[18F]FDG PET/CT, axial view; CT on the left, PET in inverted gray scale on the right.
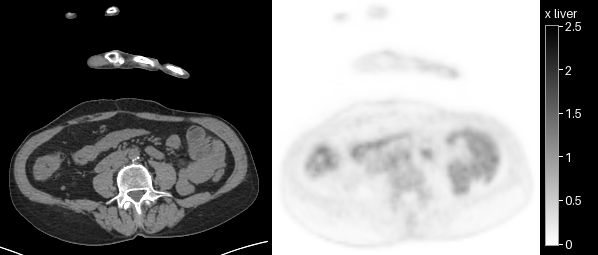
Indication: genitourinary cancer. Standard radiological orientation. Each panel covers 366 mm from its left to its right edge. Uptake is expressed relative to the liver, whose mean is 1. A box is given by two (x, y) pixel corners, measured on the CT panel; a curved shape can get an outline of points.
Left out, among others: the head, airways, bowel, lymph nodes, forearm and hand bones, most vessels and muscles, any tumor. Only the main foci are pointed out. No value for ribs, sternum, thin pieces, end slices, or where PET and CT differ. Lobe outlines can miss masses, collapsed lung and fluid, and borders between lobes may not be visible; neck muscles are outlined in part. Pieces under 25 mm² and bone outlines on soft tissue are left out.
Abdomen.
Aorta, (127, 148)-(138, 160), mean uptake 0.8 times the liver's. Inferior vena cava at (115, 158)-(126, 165). The left deep back muscles are at (144, 201)-(181, 230), mean uptake 0.2 times the liver's. Right deep back muscles, (96, 208)-(135, 233), mean uptake 0.2 times the liver's. Left psoas (153, 163)-(174, 189): mean uptake 0.2 times the liver's. Right psoas, (94, 169)-(114, 196), mean uptake 0.2 times the liver's. The vertebrae (parts of two levels) are at outline (132, 164) (146, 168) (150, 176) (151, 187) (155, 191) (167, 192) (171, 196) (162, 195) (153, 201) (148, 198) (140, 200) (146, 193) (146, 189) (128, 190) (126, 195) (138, 203) (139, 211) (131, 200) (125, 200) (120, 208) (115, 198) (107, 202) (119, 194) (118, 173) and (146, 200)-(149, 204) and (124, 202)-(129, 208), mean uptake 0.6 times the liver's.